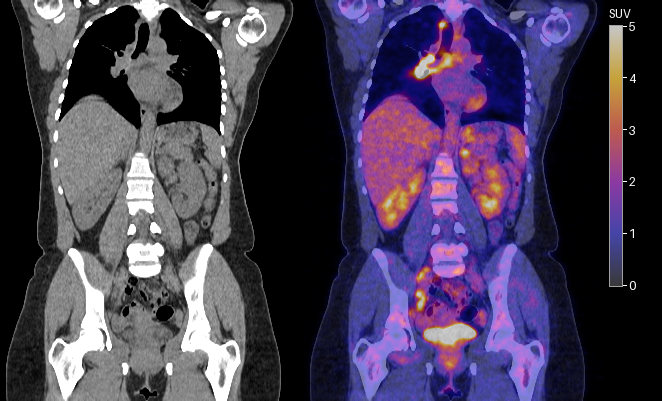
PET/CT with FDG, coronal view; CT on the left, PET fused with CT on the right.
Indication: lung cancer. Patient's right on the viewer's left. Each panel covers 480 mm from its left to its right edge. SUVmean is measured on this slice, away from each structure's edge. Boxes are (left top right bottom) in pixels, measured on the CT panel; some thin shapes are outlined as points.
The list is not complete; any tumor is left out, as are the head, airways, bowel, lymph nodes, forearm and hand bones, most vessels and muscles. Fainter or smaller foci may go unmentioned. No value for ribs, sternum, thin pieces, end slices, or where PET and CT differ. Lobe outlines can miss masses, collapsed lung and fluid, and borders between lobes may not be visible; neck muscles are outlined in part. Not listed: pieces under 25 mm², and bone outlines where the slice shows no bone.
The plane lies in the middle of the trunk.
Left adrenal gland, (155 146 161 153), overlapped by the focus. Right adrenal gland: (115 152 126 164). Urinary bladder: (156 328 170 336). Left kidney (171 161 205 216) and (159 157 173 175): SUVmean 3.2. The right kidney is at (72 169 121 229), SUVmean 3.3. Liver (57 96 134 203): SUVmean 2.4. Left lower lobe (157 88 220 134): SUVmean 0.7. Right lower lobe (59 73 140 126): SUVmean 0.8. Right middle lobe at (70 64 111 76). Left upper lobe (160 9 220 93): SUVmean 0.7. Right upper lobe, (70 6 137 66), SUVmean 0.7. Pancreas, (164 144 192 160), SUVmean 1.9. Spleen, (200 126 220 166), SUVmean 2.5. Stomach (155 122 197 143): SUVmean 2.3; within 1 cm of its outline or inside it: peak SUV 4.2 in this picture. Myocardium at (164 90 180 108). Left atrium (129 69 166 100): SUVmean 1.7. The aorta is at (140 112 156 151) and (149 37 165 51), SUVmean 2.2. The left iliac vein is at (164 270 178 289). The right iliac vein is at (116 272 125 288). Inferior vena cava at (122 137 129 153). Pulmonary artery (117 56 142 68) and (155 54 169 63): SUVmean 1.9 outside the focus. Left gluteus medius (205 251 241 336): SUVmean 1.1. Right gluteus medius, (46 255 76 342), SUVmean 0.8. Left gluteus minimus (205 298 220 336): SUVmean 1.1. The right gluteus minimus is at outline 79,281 84,292 83,316 75,331 61,338 61,335 67,332 70,327 77,283, SUVmean 0.8. Left psoas (153 180 179 243): SUVmean 0.9. Left iliacus at (183 249 198 276). The right psoas is at (99 182 126 259), SUVmean 1.2. Right iliopsoas (80 251 109 291): SUVmean 1.0. Left ilium and acetabulum, (181 244 212 351), SUVmean 1.6. The left inferior pubic (ischiopubic) ramus is at (165 364 172 374). Right ilium and acetabulum outline 70,247 78,251 83,260 84,273 89,282 99,290 102,296 102,316 109,335 109,342 111,343 111,348 109,349 105,346 104,337 102,338 95,329 84,329 82,327 82,320 86,312 86,290 82,277 68,254: SUVmean 1.4. The right inferior pubic (ischiopubic) ramus is at (122 364 128 374). Sacrum, (129 264 159 276), SUVmean 2.1. Left clavicle: (206 11 219 20). Right clavicle at (90 0 97 3). Left femur (190 328 239 400): SUVmean 1.4. Right femur, (49 328 102 400), SUVmean 1.3. Left humerus (238 9 265 42): SUVmean 1.1. The right humerus is at (34 0 62 18), SUVmean 1.2. Left scapula at (236 34 246 46) and (223 17 228 27) and (247 7 254 14). Right scapula at (53 11 64 23) and (74 0 79 6). Vertebrae (parts of 8 levels) (143 0 154 3) and (141 2 158 16) and (136 154 142 155) and (127 157 153 175) and (127 180 152 198) and (129 201 153 213) and (150 223 159 231) and (127 225 134 233) and (127 244 162 261): SUVmean 2.3. Right ribs: (134 2 138 8) and (105 7 115 14) and (85 21 91 27) and (73 41 78 48) and (66 60 70 68) and (63 81 67 87) and (59 94 62 102) and (55 109 59 119) and (53 131 56 141) and (54 157 56 166) and (58 186 62 192). Left ribs: (160 4 166 8) and (180 15 191 25) and (205 34 211 40) and (216 51 220 57) and (220 67 223 74) and (221 81 225 87) and (221 94 225 100) and (220 105 224 113) and (220 122 222 134) and (221 148 224 156) and (223 174 226 181).
On PET there is increased uptake at (120 324 170 346), in or next to the urinary bladder (peak above SUV 5, the top of the scale). On PET there is increased uptake at (178 197 191 209) and (188 184 195 190), in or next to the left kidney (highest among them: peak above SUV 5, the top of the scale). Increased uptake in or close to the right kidney lies at (79 195 88 209), (95 193 100 201) and (106 182 111 192); highest among them: peak above SUV 5, the top of the scale.
A focus of increased uptake lies at the edge of the pulmonary artery, at (107 54 129 80); peak above SUV 5, the top of the scale. A focus of increased uptake lies in the right lung field, in or next to the right upper lobe, at (134 21 142 27); peak above SUV 5, the top of the scale. Focal uptake over the left adrenal gland, at (158 150 164 155): peak above SUV 5, the top of the scale. A focus of increased uptake lies in the chest, near the midline, next to the pulmonary artery, at (137 52 151 65); peak above SUV 5, the top of the scale.
There is increased uptake outside the named organs at (112 290 120 308) and (113 272 118 278) (brightest of these: peak above SUV 5, the top of the scale).